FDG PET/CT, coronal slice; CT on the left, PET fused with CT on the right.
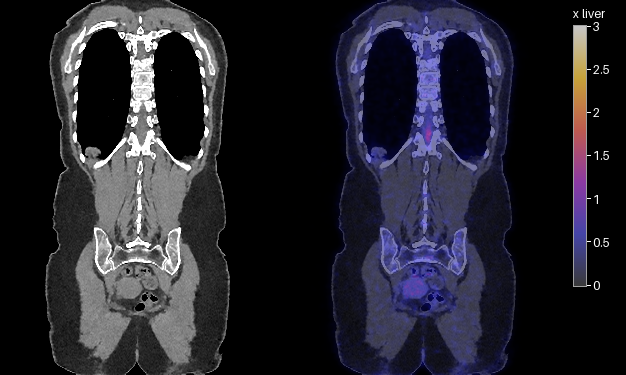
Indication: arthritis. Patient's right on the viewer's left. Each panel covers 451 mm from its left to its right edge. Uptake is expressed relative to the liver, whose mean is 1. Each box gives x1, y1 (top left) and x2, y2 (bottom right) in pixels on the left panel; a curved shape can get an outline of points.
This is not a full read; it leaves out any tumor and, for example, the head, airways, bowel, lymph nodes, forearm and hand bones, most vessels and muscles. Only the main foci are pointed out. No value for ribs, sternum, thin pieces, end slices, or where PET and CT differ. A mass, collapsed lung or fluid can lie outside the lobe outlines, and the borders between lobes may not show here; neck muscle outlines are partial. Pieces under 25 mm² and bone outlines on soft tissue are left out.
The plane lies in the back part of the trunk.
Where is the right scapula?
Outline 84,27 84,34 82,37 82,39 80,41 80,43 79,44 76,44 73,47 73,48 72,49 72,51 71,51 70,52 70,70 69,71 68,71 67,70 65,70 64,69 64,67 65,66 65,64 66,63 66,61 69,58 69,56 70,55 70,52 71,51 71,45 72,45 73,44 73,41 76,38 76,37 80,33 80,32 84,28.
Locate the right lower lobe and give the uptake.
At x1=76 y1=42 x2=130 y2=154; mean uptake 0.1 times the liver's.
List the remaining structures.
Left deep back muscles: x1=142 y1=149 x2=182 y2=241 and x1=142 y1=14 x2=157 y2=31; mean uptake 0.2 times the liver's
Left lower lobe: x1=154 y1=31 x2=203 y2=155; mean uptake 0.1 times the liver's
Right upper lobe: x1=82 y1=29 x2=123 y2=59; mean uptake 0.1 times the liver's
Right gluteus maximus: x1=76 y1=242 x2=124 y2=353; mean uptake 0.2 times the liver's
Vertebrae (parts of 15 levels): x1=139 y1=15 x2=141 y2=21 and x1=136 y1=26 x2=142 y2=33 and x1=125 y1=30 x2=156 y2=43 and x1=131 y1=41 x2=136 y2=55 and x1=145 y1=41 x2=150 y2=49 and x1=132 y1=57 x2=150 y2=70 and x1=132 y1=71 x2=151 y2=84 and x1=132 y1=86 x2=150 y2=98 and x1=132 y1=100 x2=141 y2=110 and x1=143 y1=100 x2=151 y2=110 and x1=131 y1=115 x2=136 y2=124 and x1=146 y1=115 x2=152 y2=125 and x1=127 y1=130 x2=155 y2=154 and x1=126 y1=151 x2=130 y2=156 and x1=150 y1=152 x2=154 y2=158 and x1=137 y1=161 x2=142 y2=173 and x1=136 y1=180 x2=140 y2=193 and x1=137 y1=197 x2=141 y2=209 and x1=136 y1=214 x2=140 y2=221 and x1=136 y1=224 x2=140 y2=231; mean uptake 0.6 times the liver's
Liver: x1=87 y1=149 x2=97 y2=155
Right ilium: x1=93 y1=226 x2=111 y2=273; mean uptake 0.4 times the liver's
Sacrum: x1=109 y1=236 x2=166 y2=268; mean uptake 0.4 times the liver's
Left scapula: outline 195,30 207,47 209,58 214,69 213,74 210,74 208,68 208,55 199,43
Left gluteus maximus: x1=153 y1=246 x2=197 y2=361; mean uptake 0.2 times the liver's
Left ribs: x1=157 y1=30 x2=169 y2=36 and x1=182 y1=32 x2=194 y2=41 and x1=151 y1=42 x2=156 y2=48 and x1=195 y1=50 x2=201 y2=60 and x1=150 y1=55 x2=153 y2=63 and x1=200 y1=66 x2=203 y2=76 and x1=151 y1=70 x2=153 y2=75 and x1=202 y1=85 x2=205 y2=95 and x1=152 y1=85 x2=153 y2=90 and x1=152 y1=99 x2=154 y2=106 and x1=204 y1=105 x2=207 y2=115 and x1=153 y1=115 x2=156 y2=123 and x1=204 y1=126 x2=207 y2=136 and x1=156 y1=139 x2=166 y2=150 and x1=198 y1=149 x2=202 y2=158 and x1=172 y1=157 x2=190 y2=170
Right ribs: outline 104,21 112,21 115,24 94,29 87,34 92,28 92,26 100,24 and x1=118 y1=31 x2=124 y2=38 and x1=126 y1=42 x2=130 y2=50 and x1=78 y1=44 x2=84 y2=53 and x1=129 y1=56 x2=133 y2=64 and x1=74 y1=60 x2=80 y2=69 and x1=73 y1=76 x2=77 y2=85 and x1=73 y1=92 x2=77 y2=103 and x1=130 y1=99 x2=132 y2=105 and x1=73 y1=111 x2=75 y2=121 and x1=127 y1=115 x2=131 y2=123 and x1=73 y1=131 x2=75 y2=141 and outline 124,139 123,143 109,156 105,163 100,166 93,166 96,162 105,159 115,148 118,142 and x1=80 y1=154 x2=83 y2=161
Left ilium: x1=164 y1=227 x2=179 y2=273; mean uptake 0.4 times the liver's
Right deep back muscles: x1=96 y1=152 x2=136 y2=241 and x1=121 y1=14 x2=138 y2=31; mean uptake 0.2 times the liver's